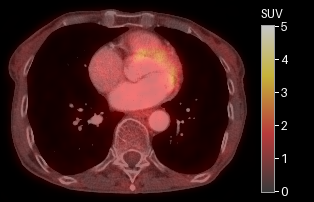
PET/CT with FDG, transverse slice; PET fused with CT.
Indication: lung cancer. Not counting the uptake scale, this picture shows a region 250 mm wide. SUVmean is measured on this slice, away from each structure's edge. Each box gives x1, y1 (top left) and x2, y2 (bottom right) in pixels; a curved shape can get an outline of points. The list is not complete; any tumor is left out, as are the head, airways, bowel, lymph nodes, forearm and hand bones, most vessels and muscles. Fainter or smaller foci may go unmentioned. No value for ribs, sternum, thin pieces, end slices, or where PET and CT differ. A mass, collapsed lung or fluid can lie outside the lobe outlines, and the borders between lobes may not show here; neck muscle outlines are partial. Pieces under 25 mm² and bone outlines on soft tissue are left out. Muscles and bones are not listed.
Chest.
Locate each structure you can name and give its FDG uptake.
| Structure | Location | Uptake |
|---|---|---|
| lower lobe of the left lung | x1=152 y1=73 x2=228 y2=172 | mean SUV 0.4 |
| lower lobe of the right lung | x1=28 y1=87 x2=122 y2=174 | mean SUV 0.4 |
| middle lobe of the right lung | x1=28 y1=24 x2=124 y2=95 | mean SUV 0.3 |
| upper lobe of the left lung | outline 159,27 182,31 199,39 210,48 224,72 208,75 180,92 185,80 183,62 177,48 155,29 | mean SUV 0.3 |
| heart muscle | x1=143 y1=47 x2=182 y2=87 | mean SUV 2.4 |
| left atrium | x1=109 y1=76 x2=168 y2=109 | mean SUV 1.6 |
| right atrium | x1=86 y1=44 x2=122 y2=92 | mean SUV 1.3 |
| left ventricle | x1=139 y1=59 x2=170 y2=83 | mean SUV 1.6 |
| right ventricle | x1=120 y1=31 x2=161 y2=54 | mean SUV 1.5 |
| aorta | x1=149 y1=110 x2=168 y2=130 and x1=125 y1=58 x2=139 y2=78 | mean SUV 1.5 |